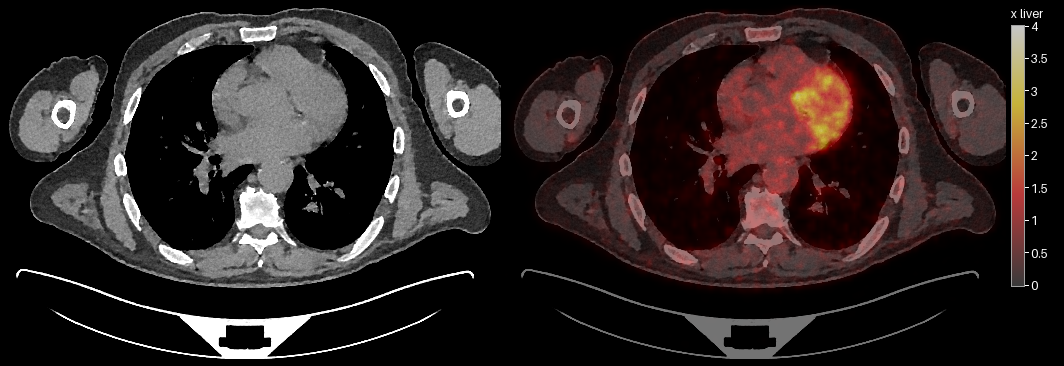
18F-FDG PET/CT, axial view; left: CT; right: fused PET/CT.
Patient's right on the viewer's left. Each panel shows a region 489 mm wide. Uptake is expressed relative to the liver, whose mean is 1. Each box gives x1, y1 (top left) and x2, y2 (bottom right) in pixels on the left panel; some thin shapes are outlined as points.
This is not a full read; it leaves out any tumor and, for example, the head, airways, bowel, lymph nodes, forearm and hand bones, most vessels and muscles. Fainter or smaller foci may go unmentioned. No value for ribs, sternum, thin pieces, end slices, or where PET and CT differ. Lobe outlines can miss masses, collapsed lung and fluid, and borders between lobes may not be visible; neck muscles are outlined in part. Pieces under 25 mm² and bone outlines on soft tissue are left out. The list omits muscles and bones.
The slice passes through the chest.
Lower lobe of the left lung, x1=285 y1=156 x2=387 y2=249, about 0.3 x liver. Lower lobe of the right lung x1=129 y1=155 x2=252 y2=251: about 0.2 x liver. Middle lobe of the right lung x1=125 y1=44 x2=252 y2=178: about 0.2 x liver. The upper lobe of the left lung is at x1=313 y1=47 x2=393 y2=183, about 0.2 x liver. The upper lobe of the right lung is at outline 219,44 183,76 147,88 155,73 173,58 190,50. Heart muscle x1=290 y1=71 x2=348 y2=141: about 2.2 x liver. Left atrium x1=230 y1=119 x2=311 y2=160: about 0.8 x liver. Right atrium x1=212 y1=68 x2=242 y2=121: about 0.8 x liver. Right ventricle, x1=253 y1=47 x2=317 y2=90, about 0.8 x liver. Aorta, x1=239 y1=84 x2=278 y2=115 and x1=258 y1=161 x2=292 y2=191, about 0.8 x liver.